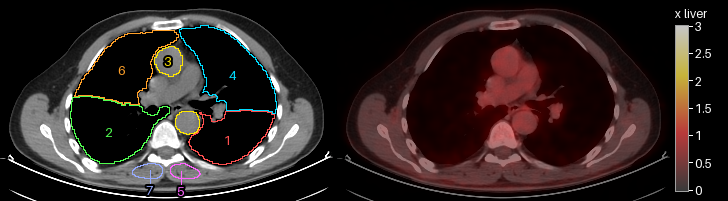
[18F]FDG PET/CT, axial slice; left: CT; right: fused PET/CT.
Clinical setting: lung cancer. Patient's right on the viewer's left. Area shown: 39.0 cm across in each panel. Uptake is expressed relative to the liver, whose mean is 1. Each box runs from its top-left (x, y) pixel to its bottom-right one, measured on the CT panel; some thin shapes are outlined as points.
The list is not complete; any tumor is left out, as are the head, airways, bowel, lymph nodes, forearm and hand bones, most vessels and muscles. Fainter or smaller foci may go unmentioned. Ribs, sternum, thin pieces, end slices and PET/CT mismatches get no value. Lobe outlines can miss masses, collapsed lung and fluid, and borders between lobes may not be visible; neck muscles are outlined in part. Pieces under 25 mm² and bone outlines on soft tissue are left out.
Chest.
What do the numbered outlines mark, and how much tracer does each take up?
1: lower lobe of the left lung, about 0.2 x liver
2: lower lobe of the right lung, about 0.2 x liver
3: aorta, about 0.7 x liver
4: upper lobe of the left lung, about 0.1 x liver
5: left paraspinal muscles, about 0.3 x liver
6: upper lobe of the right lung, about 0.2 x liver
7: right paraspinal muscles, about 0.3 x liver
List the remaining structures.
Pulmonary artery: (149, 65) to (199, 102) and (215, 105) to (224, 117); about 0.7 x liver
Left scapula: (250, 125) to (298, 166)
Right scapula: outline (42, 125) (46, 125) (49, 128) (56, 148) (66, 158) (83, 168) (84, 171) (82, 173) (72, 162) (63, 158) (56, 151) (53, 143) (42, 133) (40, 128)
Sternum: (153, 20) to (181, 29)
Vertebra: (152, 123) to (179, 148) and (148, 156) to (183, 165); about 0.7 x liver
Right ribs: (87, 49) to (102, 70) and (66, 95) to (71, 109) and (65, 119) to (70, 132) and (70, 140) to (78, 153) and (140, 151) to (148, 159) and (83, 159) to (99, 172)
Left ribs: (225, 29) to (248, 49) and (271, 77) to (279, 91) and (277, 106) to (281, 118) and (268, 128) to (276, 141) and (180, 144) to (219, 169) and (244, 147) to (262, 164)